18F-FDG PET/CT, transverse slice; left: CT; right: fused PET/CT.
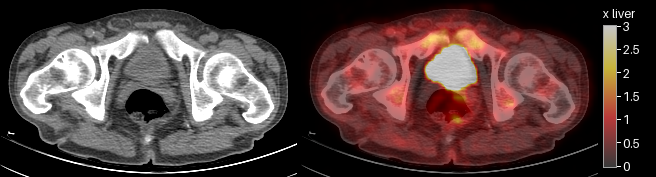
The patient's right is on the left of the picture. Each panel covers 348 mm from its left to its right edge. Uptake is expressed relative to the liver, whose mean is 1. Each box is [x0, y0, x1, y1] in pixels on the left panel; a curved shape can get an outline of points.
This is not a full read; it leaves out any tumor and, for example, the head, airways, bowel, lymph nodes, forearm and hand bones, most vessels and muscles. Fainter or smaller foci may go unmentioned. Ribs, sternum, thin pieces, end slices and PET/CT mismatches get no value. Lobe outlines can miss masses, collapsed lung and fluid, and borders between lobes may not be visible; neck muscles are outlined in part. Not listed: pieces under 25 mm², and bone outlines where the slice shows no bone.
Pelvic level.
Urinary bladder, [124, 42, 169, 78], peak above 3 times the liver's mean, the top of the scale. Left femoral artery: [209, 32, 217, 41]. The right femoral artery is at [85, 29, 93, 36]. The left femoral vein is at [199, 35, 208, 43]. The right femoral vein is at [94, 31, 102, 39]. The left gluteus maximus is at [162, 126, 249, 154], mean uptake 0.5 times the liver's. The right gluteus maximus is at [42, 116, 131, 155], mean uptake 0.6 times the liver's. The left iliopsoas is at [220, 39, 245, 56], mean uptake 0.4 times the liver's. Right iliopsoas, [57, 32, 84, 44], mean uptake 0.5 times the liver's. Left acetabulum, superior pubic ramus and ischium outline 163,30 171,31 185,44 204,52 197,64 196,77 221,96 221,101 204,120 195,120 192,114 190,61 186,56 180,60 171,56 167,44 159,34: mean uptake 1.0 times the liver's. Right acetabulum, superior pubic ramus and ischium, outline 129,33 139,36 132,42 129,53 107,63 104,111 102,120 99,120 72,94 100,79 101,66 98,57 92,54 92,48 114,43, mean uptake 1.1 times the liver's. The left femur is at [203, 52, 273, 123], mean uptake 0.5 times the liver's. Right femur, [20, 48, 95, 113], mean uptake 0.6 times the liver's.
On PET there is increased uptake at [124, 44, 175, 90], in or next to the urinary bladder (peak above 3 times the liver's mean, the top of the scale).